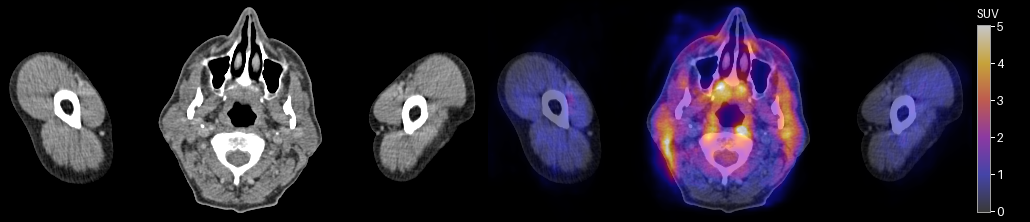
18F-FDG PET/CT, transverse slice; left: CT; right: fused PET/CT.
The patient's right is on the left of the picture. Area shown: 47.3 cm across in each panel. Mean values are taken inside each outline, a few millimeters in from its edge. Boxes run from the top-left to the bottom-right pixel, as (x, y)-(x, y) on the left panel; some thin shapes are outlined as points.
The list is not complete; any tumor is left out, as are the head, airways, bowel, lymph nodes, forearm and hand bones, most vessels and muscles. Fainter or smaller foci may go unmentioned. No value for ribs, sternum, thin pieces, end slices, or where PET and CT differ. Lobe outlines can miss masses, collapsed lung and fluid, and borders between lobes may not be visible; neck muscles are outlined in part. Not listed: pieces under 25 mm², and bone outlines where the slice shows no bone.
Level of the upper cervical spine.
[{"structure": "left humerus", "location": "(402, 95)-(427, 133)", "uptake": "SUVmean 0.9"}, {"structure": "right humerus", "location": "(54, 89)-(80, 128)", "uptake": "SUVmean 0.5"}, {"structure": "cervical vertebra", "location": "(213, 133)-(262, 185)", "uptake": "SUVmean 2.6"}]
There is a focus of increased uptake at the level of the upper neck, left of the midline, next to the spine (peak above SUV 5, the top of the scale), at (246, 116)-(264, 139). Increased uptake at the level of the upper neck, near the midline, next to the spine covers (211, 75)-(260, 136) (peak above SUV 5, the top of the scale). Increased uptake at the level of the upper neck, far right of the midline covers (169, 114)-(186, 174) (peak above SUV 5, the top of the scale). Increased uptake at the level of the upper neck, far left of the midline covers (287, 82)-(309, 154) (peak SUV 4.2 in this picture). A focus of increased uptake lies at the level of the upper neck, over 4 cm in front of the spine, at (259, 41)-(268, 52); peak SUV 3.5 in this picture.